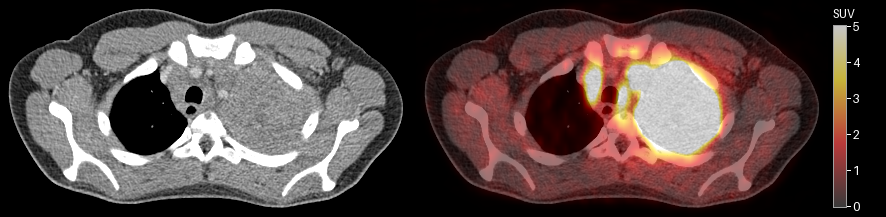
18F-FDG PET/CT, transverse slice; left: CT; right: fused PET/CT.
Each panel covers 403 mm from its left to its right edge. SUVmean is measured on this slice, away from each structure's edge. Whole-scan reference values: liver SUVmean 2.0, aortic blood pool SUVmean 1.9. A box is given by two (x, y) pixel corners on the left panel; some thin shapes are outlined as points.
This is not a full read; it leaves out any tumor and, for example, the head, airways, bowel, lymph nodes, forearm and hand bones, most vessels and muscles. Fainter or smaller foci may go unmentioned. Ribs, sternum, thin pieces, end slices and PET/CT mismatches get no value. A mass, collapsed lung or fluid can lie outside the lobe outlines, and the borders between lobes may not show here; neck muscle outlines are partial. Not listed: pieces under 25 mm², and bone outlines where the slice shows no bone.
The slice passes through the chest.
| Structure | Location | Uptake |
|---|---|---|
| right upper lobe | (111, 73)-(186, 153) | SUVmean about 0.4, well below the liver |
| left deep back muscles | (210, 157)-(244, 182) | SUVmean about 1.2 |
| right deep back muscles | (164, 157)-(201, 181) | SUVmean about 0.9 |
| left clavicle | (234, 42)-(255, 64) | SUVmean about 2.2 |
| right clavicle | (168, 41)-(186, 65) | SUVmean about 1.8 |
| left scapula | outline (346, 120) (356, 120) (358, 125) (341, 138) (327, 165) (326, 174) (333, 186) (323, 189) (321, 178) (313, 172) (300, 178) (284, 193) (297, 174) (329, 154) (338, 127) | SUVmean about 0.6 |
| right scapula | outline (52, 102) (69, 111) (74, 140) (85, 145) (79, 146) (83, 150) (103, 161) (118, 186) (90, 161) (79, 165) (74, 179) (66, 176) (65, 170) (73, 163) (73, 152) (63, 122) (49, 109) | SUVmean about 0.9 |
| sternum | (186, 35)-(237, 58) | - |
| vertebrae (parts of two levels) | (191, 113)-(224, 135) and (173, 134)-(203, 158) and outline (216, 137) (221, 140) (222, 148) (230, 148) (235, 151) (239, 157) (238, 161) (230, 161) (226, 156) (216, 152) (207, 158) (208, 153) (216, 144) | - |
| right ribs | (123, 60)-(156, 82) and (99, 113)-(110, 135) and (168, 128)-(190, 149) and (113, 151)-(147, 164) | - |
| left ribs | (274, 65)-(301, 88) and (302, 114)-(316, 138) and outline (224, 132) (241, 146) (264, 156) (295, 155) (281, 164) (260, 164) (242, 157) (223, 138) | - |
An area of increased uptake lies in the chest, left of the midline, next to a left rib and the spine, covering (198, 55)-(306, 156); peak over SUV 5, where the scale ends. A focus of increased uptake lies in the chest, right of the midline, next to the right upper lobe and the right clavicle, at (167, 62)-(186, 104); peak over SUV 5, where the scale ends.